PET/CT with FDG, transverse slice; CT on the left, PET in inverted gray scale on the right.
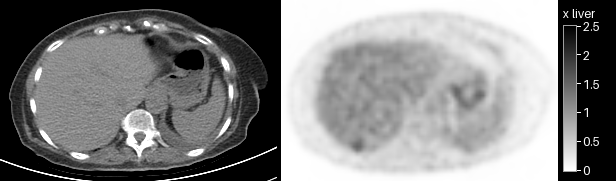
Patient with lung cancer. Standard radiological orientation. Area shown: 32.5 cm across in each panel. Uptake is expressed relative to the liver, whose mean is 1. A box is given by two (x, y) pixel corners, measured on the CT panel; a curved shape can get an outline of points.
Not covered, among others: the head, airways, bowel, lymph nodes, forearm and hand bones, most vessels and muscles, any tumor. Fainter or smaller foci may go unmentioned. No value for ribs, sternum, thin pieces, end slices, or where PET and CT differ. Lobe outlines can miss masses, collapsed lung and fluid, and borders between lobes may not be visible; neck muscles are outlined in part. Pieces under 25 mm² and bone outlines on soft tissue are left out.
Abdomen.
On this slice:
Liver: (36, 34)-(157, 150); mean uptake on this slice 1.0 times the whole liver's mean
Spleen: (171, 79)-(224, 141); mean uptake 0.8 times the liver's
Stomach: (144, 37)-(209, 109); mean uptake 0.8 times the liver's
Aorta: (146, 93)-(165, 113); mean uptake 0.8 times the liver's
Left deep back muscles: (143, 148)-(178, 162); mean uptake 0.4 times the liver's
Right deep back muscles: (99, 147)-(135, 161); mean uptake 0.4 times the liver's
Vertebrae (parts of two levels): (125, 110)-(155, 145) and (127, 142)-(148, 155)
Right ribs: (47, 41)-(61, 51) and (35, 68)-(40, 81) and (31, 100)-(35, 113) and (40, 131)-(55, 147) and (72, 153)-(88, 159)
Left ribs: (197, 35)-(211, 44) and (221, 59)-(229, 71) and (229, 85)-(232, 100) and (217, 119)-(229, 137) and (155, 132)-(165, 145) and (187, 149)-(202, 155)